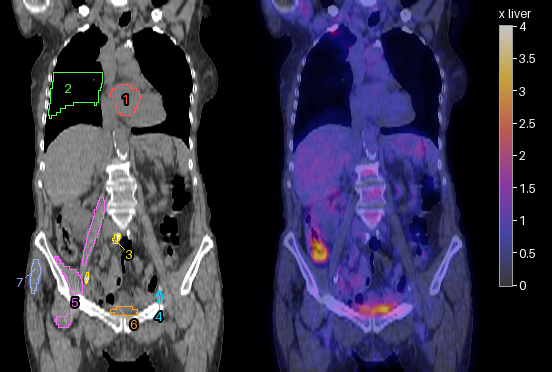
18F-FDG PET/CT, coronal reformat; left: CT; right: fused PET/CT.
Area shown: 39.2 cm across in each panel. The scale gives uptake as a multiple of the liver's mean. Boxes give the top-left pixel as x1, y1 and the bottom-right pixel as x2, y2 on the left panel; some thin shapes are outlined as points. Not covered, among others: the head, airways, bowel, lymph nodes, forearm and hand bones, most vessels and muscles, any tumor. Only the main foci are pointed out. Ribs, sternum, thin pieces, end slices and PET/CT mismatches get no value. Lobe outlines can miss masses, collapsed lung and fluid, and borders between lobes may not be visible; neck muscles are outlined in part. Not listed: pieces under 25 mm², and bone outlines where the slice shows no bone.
The plane lies in the middle of the trunk.
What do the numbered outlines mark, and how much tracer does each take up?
1: left atrium, mean uptake 0.8 times the liver's
2: right middle lobe, mean uptake 0.3 times the liver's
3: right iliac or femoral artery
4: left external iliac or femoral vein
5: right iliopsoas, mean uptake 0.6 times the liver's
6: urinary bladder, peak uptake 3.5 times the liver's mean
7: right gluteus medius, mean uptake 0.4 times the liver's
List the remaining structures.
Left adrenal gland: x1=137 y1=153 x2=143 y2=162
Right adrenal gland: x1=94 y1=172 x2=98 y2=177
Left kidney: x1=159 y1=181 x2=168 y2=205
Right kidney: x1=62 y1=197 x2=88 y2=224
Liver: x1=44 y1=125 x2=103 y2=205 and x1=143 y1=134 x2=147 y2=137; here 1.0 times the whole liver's mean
Left lower lobe: outline 167,116 175,116 176,119 189,122 188,146 184,143 182,137 177,137 176,133 164,133 163,130 156,130 155,133 133,133 132,128 151,128 152,125 162,125; mean uptake 0.3 times the liver's
Right lower lobe: x1=45 y1=103 x2=100 y2=149; mean uptake 0.4 times the liver's
Left upper lobe: x1=133 y1=28 x2=191 y2=121; mean uptake 0.2 times the liver's
Right upper lobe: x1=54 y1=25 x2=106 y2=71; mean uptake 0.3 times the liver's
Pancreas: x1=157 y1=163 x2=161 y2=168
Spleen: x1=176 y1=141 x2=187 y2=174; mean uptake 0.8 times the liver's
Stomach: x1=133 y1=134 x2=172 y2=162; mean uptake 1.0 times the liver's
Myocardium: outline 148,91 160,94 164,100 167,115 165,121 162,121 161,124 153,124 152,127 137,127 136,124 130,124 129,119 133,119 134,122 156,122 161,115 157,100 153,96 143,96
Right atrium: x1=101 y1=97 x2=114 y2=115; mean uptake 0.7 times the liver's
Left ventricle: x1=131 y1=97 x2=160 y2=121; mean uptake 0.8 times the liver's
Aorta: x1=113 y1=128 x2=128 y2=155 and x1=116 y1=44 x2=133 y2=62; mean uptake 0.9 times the liver's
Left common iliac artery: x1=127 y1=231 x2=134 y2=240
Left external iliac or femoral artery: x1=159 y1=284 x2=161 y2=293
Right external iliac or femoral vein: x1=85 y1=284 x2=90 y2=296
Right iliac vein: x1=105 y1=231 x2=111 y2=237
Inferior vena cava: x1=96 y1=113 x2=115 y2=168
Pulmonary artery: x1=118 y1=63 x2=138 y2=77; mean uptake 0.8 times the liver's
Left gluteus medius: x1=207 y1=259 x2=214 y2=290
Left gluteus minimus: x1=195 y1=259 x2=207 y2=296; mean uptake 0.4 times the liver's
Right gluteus minimus: x1=40 y1=253 x2=52 y2=302; mean uptake 0.4 times the liver's
Left iliopsoas: outline 140,209 144,209 153,243 161,265 166,272 175,272 176,269 179,269 196,247 194,262 191,263 183,275 179,288 181,299 191,306 193,313 188,327 180,327 173,306 163,290 157,263 148,246 146,228 140,215; mean uptake 0.4 times the liver's
Left ilium: outline 206,234 210,238 212,246 199,259 199,265 197,266 196,274 192,278 188,293 181,293 184,278 195,262; mean uptake 0.9 times the liver's
Left pubic bone: outline 152,303 159,303 161,306 160,312 157,312 152,318 144,318 143,321 139,321 127,333 124,330 124,319 128,319 129,316 138,316 139,313 143,312 143,309 147,309; mean uptake 1.2 times the liver's
Right acetabulum and pubic bone: outline 78,294 81,294 85,300 95,303 100,309 104,309 104,312 109,313 110,316 117,316 118,319 121,319 121,330 114,330 107,321 98,318 97,315 89,315 88,312 83,312 83,309 79,308 75,302 75,297; mean uptake 1.2 times the liver's
Right ilium and acetabulum: outline 40,231 44,234 49,252 66,281 68,296 71,297 72,302 63,293 60,293 47,256 36,246 35,241; mean uptake 0.9 times the liver's
Left clavicle: x1=152 y1=13 x2=161 y2=21
Right clavicle: x1=79 y1=6 x2=87 y2=15
Right humerus: x1=23 y1=0 x2=48 y2=12; mean uptake 0.2 times the liver's
Vertebrae (parts of four levels): x1=111 y1=0 x2=126 y2=5 and x1=107 y1=166 x2=132 y2=183 and x1=107 y1=188 x2=136 y2=205 and x1=110 y1=209 x2=134 y2=227; mean uptake 1.3 times the liver's
Right ribs: x1=79 y1=25 x2=87 y2=30 and x1=64 y1=41 x2=68 y2=46 and x1=53 y1=59 x2=56 y2=65 and x1=49 y1=75 x2=51 y2=80 and x1=46 y1=91 x2=49 y2=96 and x1=45 y1=100 x2=47 y2=108 and x1=42 y1=116 x2=45 y2=124 and x1=40 y1=141 x2=43 y2=149 and x1=40 y1=163 x2=43 y2=171 and x1=39 y1=181 x2=41 y2=187
Left ribs: x1=153 y1=28 x2=161 y2=33 and x1=170 y1=38 x2=175 y2=43 and x1=186 y1=56 x2=189 y2=62 and x1=191 y1=69 x2=194 y2=77 and x1=193 y1=84 x2=196 y2=93 and x1=189 y1=97 x2=193 y2=102 and x1=189 y1=113 x2=192 y2=124 and x1=189 y1=138 x2=192 y2=149 and x1=189 y1=159 x2=191 y2=168 and x1=194 y1=178 x2=196 y2=183
There is a focus of increased uptake in the right lung field, in or next to the right upper lobe (peak uptake 1.8 times the liver's mean), at x1=82 y1=31 x2=89 y2=33.
Further areas of uptake in the abdomen or pelvis: x1=62 y1=238 x2=78 y2=262; peak uptake 3.5 times the liver's mean.